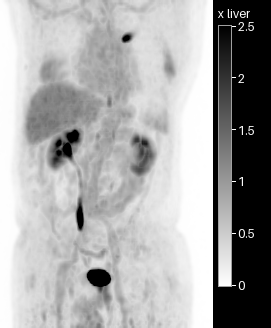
FDG PET maximum intensity projection (MIP), seen from 25° left of the front (left anterior oblique), shoulders to thighs, in inverted gray scale.
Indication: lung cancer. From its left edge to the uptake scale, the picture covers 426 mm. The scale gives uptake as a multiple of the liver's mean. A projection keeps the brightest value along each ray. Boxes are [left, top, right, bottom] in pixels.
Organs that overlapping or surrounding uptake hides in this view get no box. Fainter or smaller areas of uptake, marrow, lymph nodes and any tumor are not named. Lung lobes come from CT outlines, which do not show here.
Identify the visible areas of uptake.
| Structure | Location | Uptake |
|---|---|---|
| liver | [24, 82, 111, 148] | projected value about 1.1 x the liver's mean |
| spleen | [133, 112, 169, 138] | projected value about 0.6 x the liver's mean |
| right kidney | [44, 127, 86, 178] | peak above 2.5 times the liver's mean, the top of the scale |
| left kidney | [120, 132, 155, 183] | peak uptake 2.2 times the liver's mean |
| urinary bladder | [81, 267, 112, 290] | peak above 2.5 times the liver's mean, the top of the scale |
Focal uptake in the chest, left of the midline, at [121, 32, 133, 43]: peak above 2.5 times the liver's mean, the top of the scale.
Further increased uptake at [75, 202, 83, 230] (peak above 2.5 times the liver's mean, the top of the scale) lies outside the named organs, though on this projection it may overlap them.